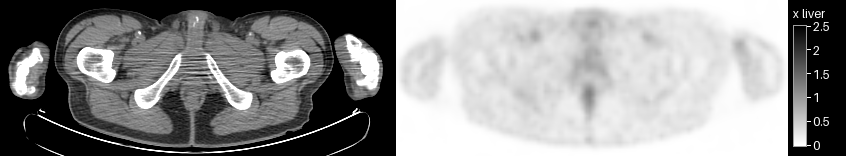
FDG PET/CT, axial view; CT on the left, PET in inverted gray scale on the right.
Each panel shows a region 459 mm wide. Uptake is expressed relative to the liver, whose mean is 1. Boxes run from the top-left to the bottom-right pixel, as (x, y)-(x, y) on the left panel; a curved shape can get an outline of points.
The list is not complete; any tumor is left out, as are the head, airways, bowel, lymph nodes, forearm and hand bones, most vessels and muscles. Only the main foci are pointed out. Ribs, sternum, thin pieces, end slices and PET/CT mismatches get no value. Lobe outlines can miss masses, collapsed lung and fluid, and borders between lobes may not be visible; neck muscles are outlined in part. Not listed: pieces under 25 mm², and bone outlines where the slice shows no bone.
Pelvis.
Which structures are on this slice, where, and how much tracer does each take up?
Outlined structures:
Left gluteus maximus: (213, 88)-(298, 134); mean uptake 0.2 times the liver's
Right gluteus maximus: (86, 87)-(170, 132); mean uptake 0.3 times the liver's
Left iliopsoas: (267, 48)-(275, 55)
Left inferior pubic (ischiopubic) ramus and ischium: outline (205, 54) (212, 58) (233, 86) (251, 94) (247, 108) (238, 109) (228, 101) (205, 61); mean uptake 0.3 times the liver's
Right inferior pubic (ischiopubic) ramus and ischium: outline (179, 54) (180, 65) (162, 87) (156, 102) (148, 108) (140, 107) (135, 100) (135, 91) (155, 83); mean uptake 0.4 times the liver's
Left femur: (271, 50)-(309, 83); mean uptake 0.2 times the liver's
Right femur: (77, 47)-(114, 82); mean uptake 0.3 times the liver's